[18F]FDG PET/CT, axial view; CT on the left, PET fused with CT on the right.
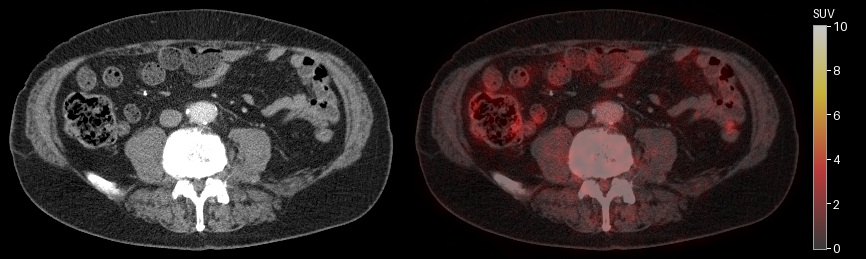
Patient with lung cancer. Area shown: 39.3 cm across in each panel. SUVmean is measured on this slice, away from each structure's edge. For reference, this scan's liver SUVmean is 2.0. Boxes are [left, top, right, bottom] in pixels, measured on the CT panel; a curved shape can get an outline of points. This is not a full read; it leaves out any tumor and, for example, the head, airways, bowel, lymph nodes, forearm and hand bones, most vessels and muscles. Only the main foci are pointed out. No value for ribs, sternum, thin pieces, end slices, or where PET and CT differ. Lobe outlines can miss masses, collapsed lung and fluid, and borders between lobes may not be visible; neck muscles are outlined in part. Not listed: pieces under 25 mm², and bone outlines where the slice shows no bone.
Level of the iliac crests.
Aorta, [187, 101, 216, 122], SUVmean 1.5, below the liver. Inferior vena cava, [160, 109, 180, 126], SUVmean 0.7, well below the liver. The left deep back muscles are at [207, 195, 274, 231], SUVmean 0.7. The right deep back muscles are at [131, 193, 194, 231], SUVmean 0.7. Left psoas, [232, 129, 268, 175], SUVmean 0.7. The right psoas is at [127, 127, 163, 179], SUVmean 1.2. The right ilium is at [86, 172, 119, 196]. Vertebrae (parts of two levels) [163, 129, 225, 177] and [209, 180, 228, 199] and [172, 181, 186, 197] and outline 209,186 216,187 220,196 228,200 218,202 216,194 205,198 202,204 203,228 198,231 197,206 190,197 180,192 184,187 190,187 200,197: SUVmean 1.1.